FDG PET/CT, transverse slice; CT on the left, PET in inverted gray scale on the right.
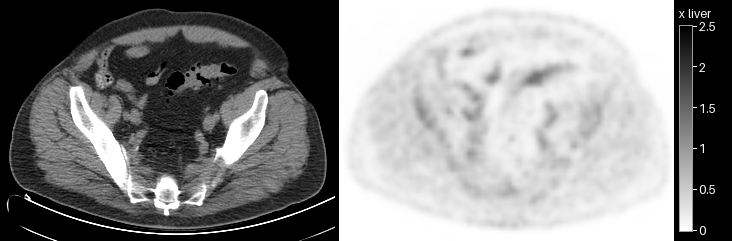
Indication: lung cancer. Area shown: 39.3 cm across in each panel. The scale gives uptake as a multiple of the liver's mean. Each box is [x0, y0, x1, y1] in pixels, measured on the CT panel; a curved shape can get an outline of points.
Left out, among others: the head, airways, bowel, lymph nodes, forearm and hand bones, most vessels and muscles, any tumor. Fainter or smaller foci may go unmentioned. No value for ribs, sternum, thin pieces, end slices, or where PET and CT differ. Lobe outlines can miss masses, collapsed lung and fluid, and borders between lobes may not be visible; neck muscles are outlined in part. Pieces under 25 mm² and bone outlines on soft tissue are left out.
Pelvis.
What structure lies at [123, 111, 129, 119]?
Right iliac artery.
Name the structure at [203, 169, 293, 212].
Left gluteus maximus, mean uptake 0.3 times the liver's.
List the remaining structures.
Right iliac vein: [130, 111, 139, 124]
Left iliac vein: [203, 115, 214, 130]
Right iliopsoas: outline 72,76 94,92 117,100 119,112 110,125 105,124 90,107 82,89 73,83; mean uptake 0.5 times the liver's
Left ilium: [221, 90, 267, 163]; mean uptake 0.6 times the liver's
Right gluteus maximus: [39, 160, 129, 209]; mean uptake 0.3 times the liver's
Sacrum: [128, 176, 180, 214] and [185, 186, 205, 204]; mean uptake 0.6 times the liver's
Right ilium: outline 72,87 81,88 87,106 109,130 118,145 128,177 126,186 121,187 116,183 92,142 76,125 71,112; mean uptake 0.7 times the liver's
Left gluteus minimus: outline 277,96 285,99 277,130 264,145 251,151 252,144 268,121 270,102; mean uptake 0.3 times the liver's
Left iliac artery: [213, 112, 218, 121]
Right gluteus medius: [32, 90, 100, 167]; mean uptake 0.4 times the liver's
Right gluteus minimus: outline 58,84 66,93 72,120 89,141 90,147 80,143 61,125 54,102 55,86; mean uptake 0.5 times the liver's
Left iliopsoas: [220, 79, 273, 123]; mean uptake 0.4 times the liver's
Left gluteus medius: [241, 101, 306, 169]; mean uptake 0.3 times the liver's